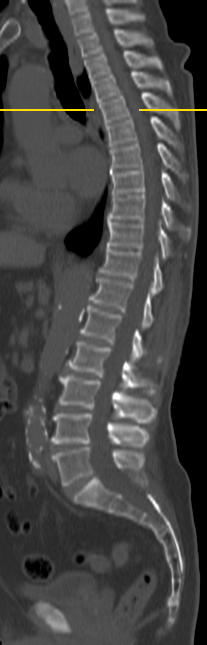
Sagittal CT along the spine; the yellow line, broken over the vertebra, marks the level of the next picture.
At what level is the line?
The slice is at T5.
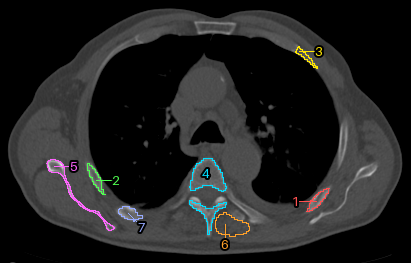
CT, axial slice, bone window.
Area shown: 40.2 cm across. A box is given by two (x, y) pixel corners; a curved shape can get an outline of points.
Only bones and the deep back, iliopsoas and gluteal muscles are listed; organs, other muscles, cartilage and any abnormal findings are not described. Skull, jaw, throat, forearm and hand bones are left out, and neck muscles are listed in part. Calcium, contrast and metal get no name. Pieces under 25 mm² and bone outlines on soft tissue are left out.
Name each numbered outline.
1: left rib 5
2: right rib 4
3: left rib 3
4: T5
5: right scapula
6: left paraspinal muscles
7: right rib 5
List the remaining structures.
Part of T6: (232, 211)-(243, 219) and (215, 197)-(225, 202) and (190, 197)-(198, 201)
Left rib 4: (338, 123)-(346, 168)
Left rib 6: (226, 189)-(263, 221)
Right rib 3: (93, 35)-(141, 85)
Right rib 6: (171, 188)-(187, 207)
Sternum: (194, 21)-(234, 34)
Left scapula: outline (372, 163) (377, 165) (374, 172) (356, 180) (350, 186) (341, 207) (310, 223) (321, 212) (336, 209) (343, 201) (346, 189) (356, 172) (361, 167)
Right paraspinal muscles: (169, 211)-(203, 234)